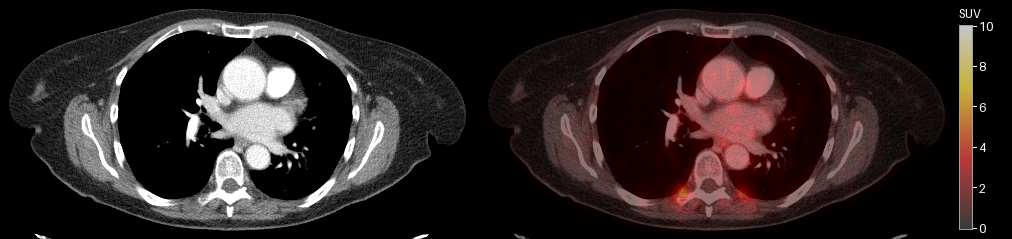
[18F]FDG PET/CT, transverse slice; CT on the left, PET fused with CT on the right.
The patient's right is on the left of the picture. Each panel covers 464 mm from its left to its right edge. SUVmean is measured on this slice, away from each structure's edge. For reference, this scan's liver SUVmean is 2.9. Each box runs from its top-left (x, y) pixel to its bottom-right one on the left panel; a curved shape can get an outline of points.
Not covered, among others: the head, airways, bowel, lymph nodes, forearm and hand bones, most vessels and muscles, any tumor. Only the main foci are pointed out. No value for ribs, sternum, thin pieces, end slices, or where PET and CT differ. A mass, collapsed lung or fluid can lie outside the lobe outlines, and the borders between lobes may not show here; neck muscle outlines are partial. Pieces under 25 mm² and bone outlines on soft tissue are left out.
Thoracic level.
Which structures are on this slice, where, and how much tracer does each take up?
Outlined structures:
Lower lobe of the left lung: (250, 139) to (338, 200); mean SUV 0.9, well below the liver
Lower lobe of the right lung: (120, 124) to (232, 198); mean SUV 0.7, well below the liver
Middle lobe of the right lung: (139, 84) to (201, 124); mean SUV 0.6, well below the liver
Upper lobe of the left lung: (256, 36) to (352, 158); mean SUV 0.7, well below the liver
Upper lobe of the right lung: (119, 31) to (249, 132); mean SUV 0.6, well below the liver
Left atrium: (230, 107) to (284, 138); mean SUV 2.4, below the liver
Aorta: (224, 57) to (264, 99) and (245, 145) to (269, 169); mean SUV 2.2, below the liver
Pulmonary artery: (267, 67) to (293, 96); mean SUV 2.1, below the liver
Left paraspinal muscles: (234, 201) to (267, 216); mean SUV 1.4
Right paraspinal muscles: (193, 199) to (224, 215); mean SUV 1.6
Left scapula: outline (379, 122) (383, 127) (379, 142) (373, 147) (364, 164) (349, 177) (361, 163) (372, 140) (375, 127)
Right scapula: outline (84, 115) (87, 115) (89, 119) (91, 130) (105, 161) (116, 172) (116, 176) (103, 165) (95, 142) (83, 131) (81, 123)
Sternum: (223, 25) to (255, 37)
Vertebrae (parts of two levels): (199, 151) to (250, 204) and (227, 207) to (232, 215); mean SUV 1.8
Right ribs: (148, 27) to (181, 50) and (116, 68) to (126, 84) and (111, 105) to (118, 121) and (114, 142) to (124, 167) and (139, 188) to (173, 204)
Left ribs: (294, 33) to (326, 56) and (347, 76) to (356, 92) and (353, 107) to (358, 119) and (344, 139) to (353, 160) and (299, 181) to (333, 206)
There is a focus of increased uptake in the chest, right of the midline, next to the lower lobe of the right lung and the spine (SUV up to 5.9 here), at (197, 187) to (208, 200). Focal uptake in the chest, left of the midline, next to the lower lobe of the left lung, at (260, 192) to (265, 196): SUV up to 4.5 here. Uptake next to a vertebra can come from degenerative change or muscle, though infection, inflammation or a tumor can look alike.